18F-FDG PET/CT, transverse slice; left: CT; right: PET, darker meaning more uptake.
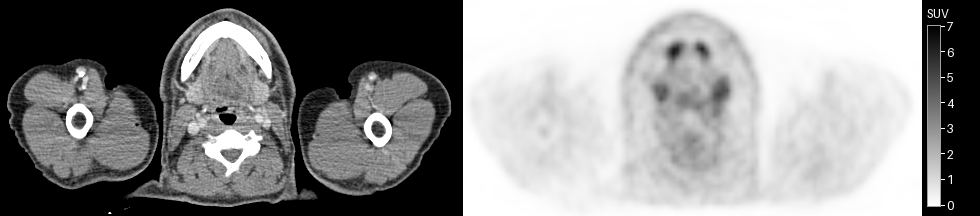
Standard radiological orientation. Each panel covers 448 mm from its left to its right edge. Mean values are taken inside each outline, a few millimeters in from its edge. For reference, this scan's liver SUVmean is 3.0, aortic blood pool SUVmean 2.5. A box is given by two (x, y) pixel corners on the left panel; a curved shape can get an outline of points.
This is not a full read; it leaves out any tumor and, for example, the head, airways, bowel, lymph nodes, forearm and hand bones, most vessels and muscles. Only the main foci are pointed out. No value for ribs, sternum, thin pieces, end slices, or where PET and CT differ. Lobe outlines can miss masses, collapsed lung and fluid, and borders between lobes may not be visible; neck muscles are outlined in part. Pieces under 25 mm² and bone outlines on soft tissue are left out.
Level of the middle cervical spine.
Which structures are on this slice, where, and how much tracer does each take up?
On this slice:
Left humerus: (364, 113)-(391, 147); SUVmean 1.0
Right humerus: (66, 104)-(92, 138); SUVmean 1.0
Cervical vertebra: (203, 131)-(261, 175); SUVmean 2.6
There is a focus of increased uptake at the level of the middle of the neck, over 4 cm in front of the spine (peak SUV 6.3 in this picture), at (205, 44)-(218, 60). A focus of increased uptake lies at the level of the middle of the neck, over 4 cm in front of the spine, near the midline, at (233, 44)-(244, 55); peak SUV 6.1 in this picture. There is a focus of increased uptake at the level of the middle of the neck, left of the midline, in front of the spine (peak SUV 5.1 in this picture), at (250, 82)-(264, 101). Focal uptake at the level of the middle of the neck, right of the midline, in front of the spine, at (193, 87)-(203, 100): peak SUV 4.7 in this picture.